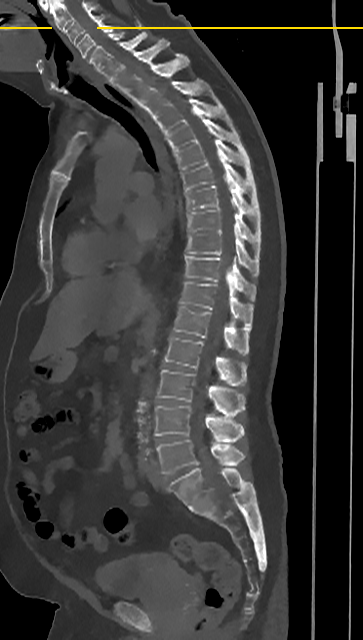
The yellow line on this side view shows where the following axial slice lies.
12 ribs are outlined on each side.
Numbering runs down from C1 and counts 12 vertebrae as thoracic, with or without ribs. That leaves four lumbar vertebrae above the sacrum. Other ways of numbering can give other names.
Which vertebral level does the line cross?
The line runs through the body of C3.
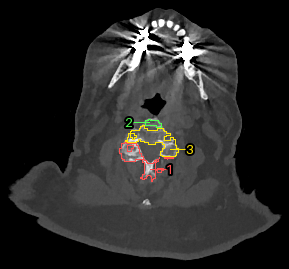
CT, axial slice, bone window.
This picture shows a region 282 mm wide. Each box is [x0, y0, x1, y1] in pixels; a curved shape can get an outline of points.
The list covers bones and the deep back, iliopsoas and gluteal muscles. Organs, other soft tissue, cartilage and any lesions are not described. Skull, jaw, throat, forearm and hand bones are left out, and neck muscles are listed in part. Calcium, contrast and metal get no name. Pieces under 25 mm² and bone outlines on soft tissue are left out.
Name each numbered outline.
1: C4 vertebra
2: C2 vertebra
3: C3 vertebra